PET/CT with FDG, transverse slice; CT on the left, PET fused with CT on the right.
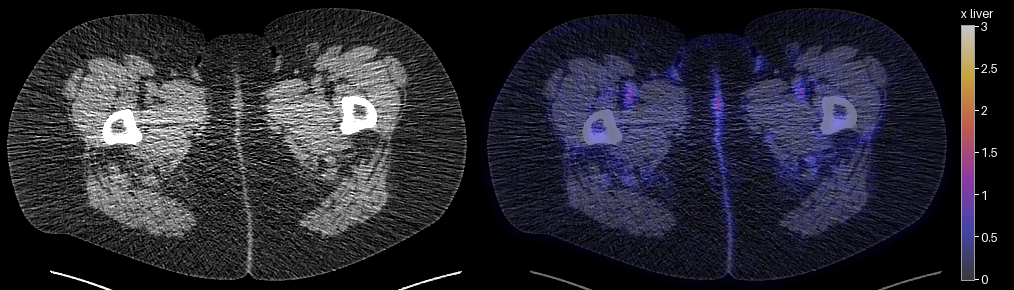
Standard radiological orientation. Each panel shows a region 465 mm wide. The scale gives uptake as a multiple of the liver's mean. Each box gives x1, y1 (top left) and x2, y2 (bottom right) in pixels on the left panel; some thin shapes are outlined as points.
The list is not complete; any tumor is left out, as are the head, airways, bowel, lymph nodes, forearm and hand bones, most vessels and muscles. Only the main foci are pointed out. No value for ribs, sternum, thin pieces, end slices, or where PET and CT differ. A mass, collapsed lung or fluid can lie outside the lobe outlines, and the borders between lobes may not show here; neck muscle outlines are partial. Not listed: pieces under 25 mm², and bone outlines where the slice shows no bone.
Level of the upper thighs, below the pelvic bones.
| Structure | Location | Uptake |
|---|---|---|
| left gluteus maximus | x1=309 y1=154 x2=385 y2=233 | mean uptake 0.2 times the liver's |
| right gluteus maximus | x1=86 y1=167 x2=191 y2=233 | mean uptake 0.2 times the liver's |
| left femur | x1=340 y1=96 x2=376 y2=134 | mean uptake 0.3 times the liver's |
| right femur | x1=102 y1=109 x2=142 y2=144 | mean uptake 0.4 times the liver's |